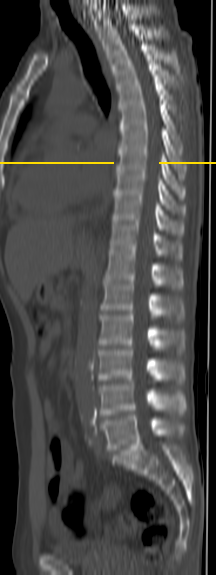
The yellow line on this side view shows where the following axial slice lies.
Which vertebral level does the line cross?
The line runs through the body of T8.
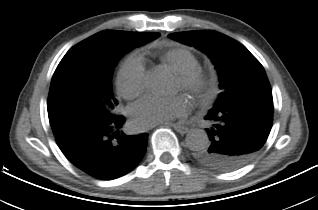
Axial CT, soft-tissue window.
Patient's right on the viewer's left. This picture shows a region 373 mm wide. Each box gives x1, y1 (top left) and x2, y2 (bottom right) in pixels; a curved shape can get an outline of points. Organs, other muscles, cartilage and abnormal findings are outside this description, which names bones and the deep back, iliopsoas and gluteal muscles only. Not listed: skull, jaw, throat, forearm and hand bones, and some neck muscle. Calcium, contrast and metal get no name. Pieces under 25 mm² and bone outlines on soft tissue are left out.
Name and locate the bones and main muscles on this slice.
Part of T7 at x1=165 y1=171 x2=169 y2=184. The T8 vertebra is at x1=141 y1=129 x2=189 y2=177. The left 5th rib is at x1=244 y1=42 x2=267 y2=67. The left 6th rib is at x1=273 y1=88 x2=281 y2=110. Left 7th rib: x1=267 y1=124 x2=278 y2=150. Left 8th rib: x1=217 y1=166 x2=251 y2=179. Right 5th rib: x1=47 y1=45 x2=68 y2=78. The right 6th rib is at x1=40 y1=101 x2=48 y2=130. Right 7th rib: x1=50 y1=143 x2=74 y2=174. The right 8th rib is at outline 140,166 144,167 140,174 124,182 111,186 103,186 100,184 100,182 109,182 131,174. The sternum is at x1=142 y1=17 x2=168 y2=29. The left scapula is at x1=275 y1=136 x2=289 y2=148. Right scapula at x1=27 y1=138 x2=49 y2=155. The left deep back muscles are at x1=171 y1=171 x2=204 y2=189. Right deep back muscles: x1=133 y1=172 x2=163 y2=190.